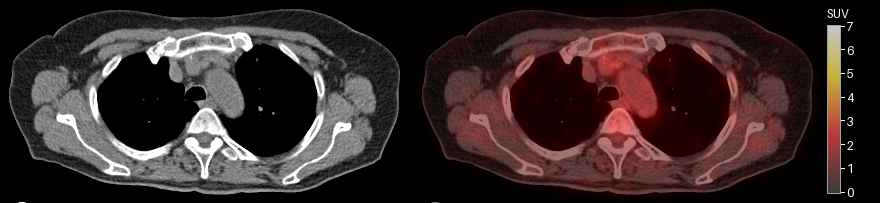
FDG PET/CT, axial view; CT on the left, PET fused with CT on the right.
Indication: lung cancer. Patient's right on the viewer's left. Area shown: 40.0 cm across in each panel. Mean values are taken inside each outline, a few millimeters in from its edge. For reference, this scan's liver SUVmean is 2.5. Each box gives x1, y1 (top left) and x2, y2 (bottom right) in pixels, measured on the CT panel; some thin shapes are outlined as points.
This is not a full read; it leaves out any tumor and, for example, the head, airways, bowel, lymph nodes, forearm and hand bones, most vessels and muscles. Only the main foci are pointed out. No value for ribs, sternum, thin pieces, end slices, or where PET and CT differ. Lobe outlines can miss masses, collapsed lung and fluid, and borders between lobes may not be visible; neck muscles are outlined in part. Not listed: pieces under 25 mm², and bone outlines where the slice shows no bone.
Thoracic level.
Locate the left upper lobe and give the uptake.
At x1=222 y1=46 x2=315 y2=148; SUVmean 0.6, well below the liver.
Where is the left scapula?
Outline 338,122 349,123 350,127 335,135 330,149 322,157 307,163 299,170 297,181 288,183 283,182 283,179 287,175 303,164 319,157 327,149 332,139 333,129.
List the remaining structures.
Left lower lobe: x1=233 y1=137 x2=286 y2=156
Right ribs: x1=147 y1=42 x2=164 y2=62 and x1=102 y1=57 x2=120 y2=76 and x1=90 y1=88 x2=97 y2=121 and outline 113,142 121,143 135,151 144,152 170,145 159,154 141,159 121,150
Left ribs: x1=244 y1=42 x2=252 y2=50 and x1=279 y1=45 x2=298 y2=62 and x1=315 y1=72 x2=323 y2=97 and x1=288 y1=115 x2=321 y2=158 and outline 222,130 228,138 251,152 257,159 240,158 222,138
Sternum: x1=176 y1=32 x2=233 y2=56
Left deep back muscles: x1=210 y1=154 x2=240 y2=176; SUVmean 1.1
Aorta: x1=207 y1=71 x2=241 y2=114; SUVmean 1.9, below the liver
Right deep back muscles: x1=167 y1=152 x2=198 y2=173; SUVmean 0.9
Right scapula: outline 58,114 71,114 83,141 106,158 124,165 129,173 106,172 104,170 107,163 79,139 70,125 59,121; SUVmean 1.1
Right upper lobe: x1=98 y1=55 x2=197 y2=148; SUVmean 0.5, well below the liver
Vertebrae (parts of two levels): x1=190 y1=108 x2=221 y2=133 and x1=187 y1=137 x2=197 y2=144 and x1=212 y1=139 x2=221 y2=145 and outline 185,140 194,143 199,148 218,146 207,162 206,178 202,178 201,162 185,145 and x1=222 y1=148 x2=237 y2=159; SUVmean 2.2